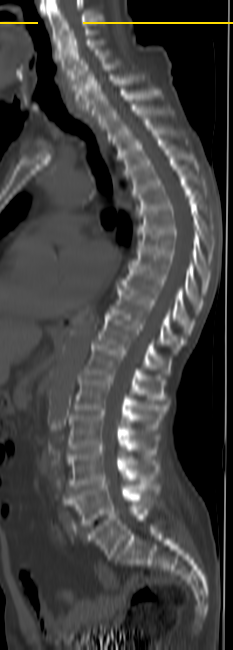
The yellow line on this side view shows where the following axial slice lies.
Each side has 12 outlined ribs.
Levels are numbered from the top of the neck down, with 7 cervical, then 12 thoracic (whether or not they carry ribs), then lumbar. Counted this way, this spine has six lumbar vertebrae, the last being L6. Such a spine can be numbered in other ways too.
The line crosses the C2 vertebral body.
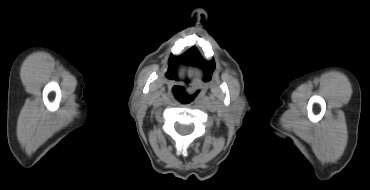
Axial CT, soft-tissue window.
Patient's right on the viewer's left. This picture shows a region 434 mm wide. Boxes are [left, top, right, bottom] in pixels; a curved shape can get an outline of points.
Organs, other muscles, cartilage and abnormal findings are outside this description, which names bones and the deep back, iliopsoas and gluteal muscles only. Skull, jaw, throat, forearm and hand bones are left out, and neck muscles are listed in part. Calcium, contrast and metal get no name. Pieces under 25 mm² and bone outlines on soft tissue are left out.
C2 vertebra: [164, 108, 206, 155]. Left humerus: [307, 95, 325, 122]. Right humerus at [43, 82, 60, 110].